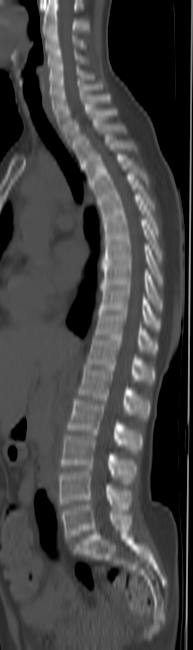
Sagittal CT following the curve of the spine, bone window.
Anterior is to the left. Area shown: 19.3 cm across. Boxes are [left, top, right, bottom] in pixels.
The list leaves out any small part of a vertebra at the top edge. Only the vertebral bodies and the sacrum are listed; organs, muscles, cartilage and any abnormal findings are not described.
C2: [42, 0, 57, 34] (cut by the top edge). The C3 vertebra is at [46, 35, 57, 49]. C4: [48, 50, 61, 64]. C5: [50, 65, 62, 79]. C6: [50, 80, 63, 94]. C7: [51, 95, 67, 109]. T1: [57, 113, 70, 129]. T2 at [68, 130, 81, 145]. The T3 vertebra is at [77, 145, 94, 161]. T4 at [85, 159, 104, 180]. T5: [94, 179, 115, 194]. T6 at [99, 195, 122, 219]. The T7 vertebra is at [104, 215, 128, 239]. The T8 vertebra is at [105, 240, 130, 259]. T9 at [104, 265, 130, 284]. T10: [102, 290, 129, 309]. T11 at [96, 315, 124, 339]. T12: [88, 340, 117, 366]. L1: [80, 370, 110, 399]. L2 at [69, 405, 103, 430]. L3: [62, 435, 94, 464]. L4 at [59, 470, 90, 501]. L5: [62, 505, 94, 535]. Sacrum and coccyx: [74, 530, 165, 639].